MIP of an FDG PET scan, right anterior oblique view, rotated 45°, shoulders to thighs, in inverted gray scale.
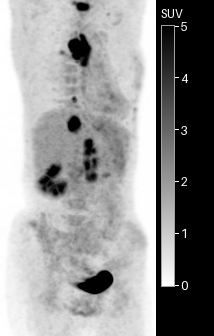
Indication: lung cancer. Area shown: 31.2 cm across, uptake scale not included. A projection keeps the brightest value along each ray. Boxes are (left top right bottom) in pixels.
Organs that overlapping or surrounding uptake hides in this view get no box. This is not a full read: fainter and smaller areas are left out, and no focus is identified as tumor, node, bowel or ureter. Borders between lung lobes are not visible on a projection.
Heart (75 68 133 123): peak SUV 2.9 in this picture. The liver is at (31 105 131 183), projected value about SUV 1.9. Left kidney, (78 130 104 186), peak above SUV 5, the top of the scale. Right kidney, (32 161 77 203), peak above SUV 5, the top of the scale. Urinary bladder, (74 269 115 298), peak above SUV 5, the top of the scale.
An area of increased uptake lies in the chest, near the midline, covering (66 32 92 67); peak above SUV 5, the top of the scale. A focus of increased uptake lies over the spine, at (74 0 92 12); peak above SUV 5, the top of the scale. Focal uptake in the chest, left of the midline, at (70 95 77 103): peak SUV 4.3 in this picture.
There is also increased uptake at (66 115 82 132) on this projection (peak above SUV 5, the top of the scale).